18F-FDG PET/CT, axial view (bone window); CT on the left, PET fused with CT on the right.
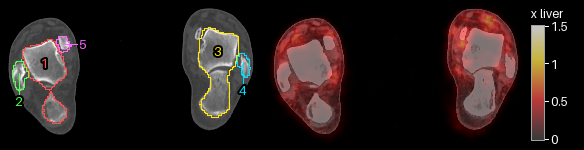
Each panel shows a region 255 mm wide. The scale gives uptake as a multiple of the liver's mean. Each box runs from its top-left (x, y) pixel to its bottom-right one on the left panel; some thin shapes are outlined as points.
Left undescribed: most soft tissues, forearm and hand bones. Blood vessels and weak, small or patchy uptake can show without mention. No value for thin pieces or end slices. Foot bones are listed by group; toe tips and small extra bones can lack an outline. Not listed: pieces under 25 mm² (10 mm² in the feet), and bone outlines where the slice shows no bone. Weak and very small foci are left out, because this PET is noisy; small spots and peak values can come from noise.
The slice passes through the ankles or feet.
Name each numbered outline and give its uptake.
1: right tarsal bones, mean uptake 0.1 times the liver's
2: right fibula, mean uptake 0.1 times the liver's
3: left tarsal bones, mean uptake 0.1 times the liver's
4: left fibula
5: right tibia
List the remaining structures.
Left tibia: (194, 27) to (203, 40)